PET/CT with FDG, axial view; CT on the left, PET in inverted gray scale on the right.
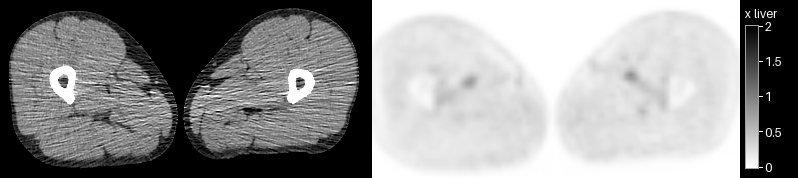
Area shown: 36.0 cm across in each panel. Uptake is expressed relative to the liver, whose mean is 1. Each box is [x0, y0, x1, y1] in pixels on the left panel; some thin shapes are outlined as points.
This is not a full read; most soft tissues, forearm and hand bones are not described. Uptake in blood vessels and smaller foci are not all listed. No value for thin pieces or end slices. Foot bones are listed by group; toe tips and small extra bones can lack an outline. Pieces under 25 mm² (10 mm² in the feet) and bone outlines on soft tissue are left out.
Thighs.
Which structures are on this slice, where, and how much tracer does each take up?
Left femur, [287, 68, 314, 103], about 0.2 x liver. The right femur is at [49, 65, 75, 104], about 0.3 x liver.